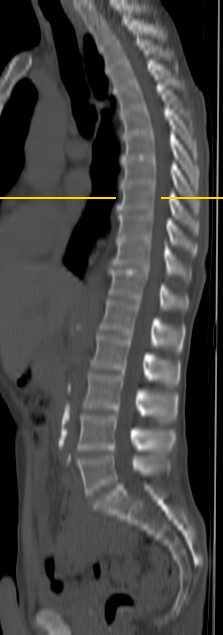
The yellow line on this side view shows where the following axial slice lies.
The line crosses the T9 vertebral body.
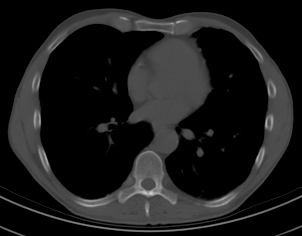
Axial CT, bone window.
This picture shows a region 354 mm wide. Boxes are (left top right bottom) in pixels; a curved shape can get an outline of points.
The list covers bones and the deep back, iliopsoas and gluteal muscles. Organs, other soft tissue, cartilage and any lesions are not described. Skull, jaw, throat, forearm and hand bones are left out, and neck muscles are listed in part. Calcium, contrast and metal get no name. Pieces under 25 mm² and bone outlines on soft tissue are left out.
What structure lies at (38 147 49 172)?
Right 8th rib.
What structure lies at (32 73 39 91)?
Right 6th rib.
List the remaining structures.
Left 7th rib: (265 115 273 130)
Right 7th rib: (34 110 40 129)
Part of T8: (145 203 148 214)
Left 6th rib: (268 80 275 97)
Right 5th rib: (48 37 62 51)
Left 8th rib: (255 147 264 167)
T9 vertebra: (119 151 176 203)
Left 5th rib: (247 44 263 62)
Right deep back muscles: (110 197 143 215)
Sternum: (135 19 174 33)
Left deep back muscles: (151 198 192 216)
Left 9th rib: (203 193 236 207)
Right 9th rib: outline 130,178 132,178 132,183 117,198 105,204 84,206 76,202 77,198 93,201 114,195 127,186